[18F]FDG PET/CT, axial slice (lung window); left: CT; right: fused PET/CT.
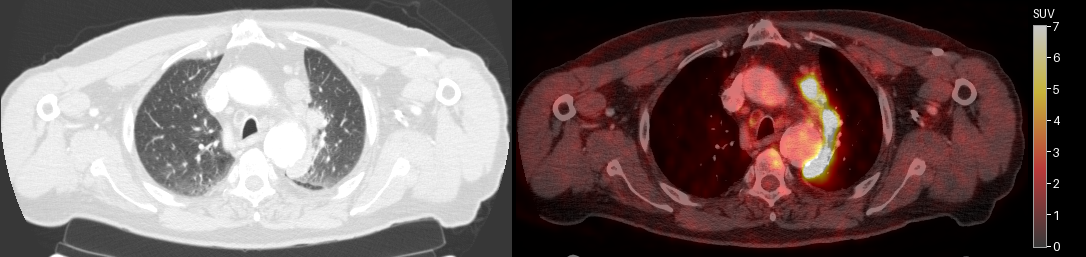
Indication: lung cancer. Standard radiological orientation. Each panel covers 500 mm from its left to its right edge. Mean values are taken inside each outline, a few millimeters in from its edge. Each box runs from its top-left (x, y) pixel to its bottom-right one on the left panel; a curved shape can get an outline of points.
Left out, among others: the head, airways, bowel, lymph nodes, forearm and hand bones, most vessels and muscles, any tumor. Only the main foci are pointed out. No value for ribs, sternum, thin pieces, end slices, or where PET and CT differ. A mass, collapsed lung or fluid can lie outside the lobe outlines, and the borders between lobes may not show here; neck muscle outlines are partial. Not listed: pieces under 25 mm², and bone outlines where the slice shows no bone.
Thoracic level.
On this slice:
Left upper lobe: (301, 48) to (365, 190); SUVmean 0.7
Right upper lobe: (134, 55) to (234, 196); SUVmean 0.7
Aorta: (228, 68) to (270, 105) and (264, 123) to (305, 167); SUVmean 2.5
Left deep back muscles: (261, 197) to (297, 221); SUVmean 0.8
Right deep back muscles: (212, 199) to (250, 221); SUVmean 0.9
Left humerus: (436, 78) to (460, 104); SUVmean 0.7
Right humerus: (37, 94) to (58, 120); SUVmean 0.9
Left scapula: outline (399, 158) (408, 161) (406, 173) (393, 177) (365, 209) (352, 213) (354, 208) (361, 207) (374, 198) (387, 182)
Right scapula: outline (97, 159) (102, 162) (119, 191) (137, 203) (152, 205) (155, 210) (131, 203) (113, 187) (104, 175) (93, 174) (91, 165)
Sternum: (228, 20) to (272, 46)
Vertebrae (parts of two levels): (224, 151) to (274, 205) and (254, 212) to (259, 219); SUVmean 2.0
Right ribs: (163, 45) to (199, 67) and (124, 109) to (133, 150) and (228, 168) to (236, 181) and (144, 183) to (183, 205)
Left ribs: (291, 32) to (319, 45) and (363, 89) to (376, 142) and (270, 168) to (276, 179) and (337, 172) to (362, 198)
Increased uptake in the chest, left of the midline, next to the left upper lobe and the aorta covers (283, 76) to (322, 179) (peak above SUV 7, the top of the scale).